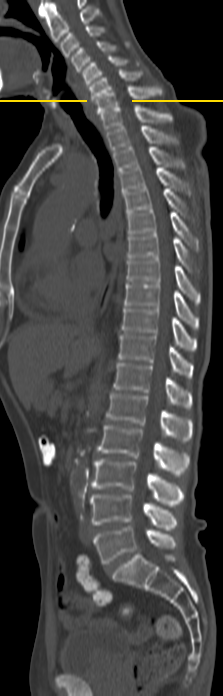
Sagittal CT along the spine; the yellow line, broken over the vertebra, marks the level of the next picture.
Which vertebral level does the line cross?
The line crosses the C7 vertebral body.
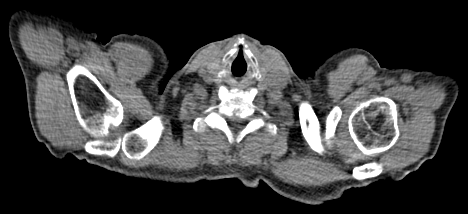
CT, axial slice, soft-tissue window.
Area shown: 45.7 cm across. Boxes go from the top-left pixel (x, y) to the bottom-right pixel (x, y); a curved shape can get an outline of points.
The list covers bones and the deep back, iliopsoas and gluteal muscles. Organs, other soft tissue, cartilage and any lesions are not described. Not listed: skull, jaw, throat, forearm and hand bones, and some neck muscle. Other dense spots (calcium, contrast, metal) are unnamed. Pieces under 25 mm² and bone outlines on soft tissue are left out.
On this slice:
- C7 vertebra: (204, 88) to (257, 116) and outline (209, 114) (215, 114) (216, 119) (225, 122) (235, 139) (247, 125) (255, 123) (262, 125) (247, 132) (239, 141) (230, 142) (222, 129) (209, 125) (207, 122) and (261, 110) to (268, 116)
- Part of T1: (193, 117) to (208, 130) and (266, 123) to (275, 133) and (249, 119) to (263, 124)
- Left clavicle: (300, 102) to (334, 153)
- Right clavicle: (122, 117) to (163, 157)
- Left humerus: (348, 97) to (398, 154)
- Right humerus: (67, 65) to (122, 138)
- Left scapula: (322, 107) to (348, 148) and (353, 163) to (381, 179)
- Right scapula: (85, 133) to (121, 156)
- Left deep back muscles (part): (241, 134) to (266, 161)
- Right deep back muscles (part): (198, 131) to (226, 156)